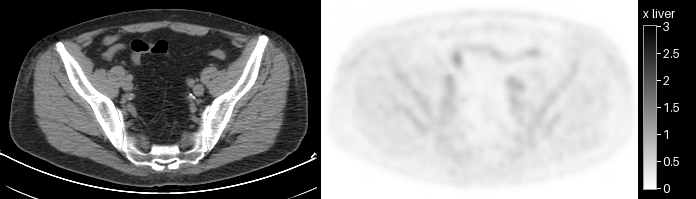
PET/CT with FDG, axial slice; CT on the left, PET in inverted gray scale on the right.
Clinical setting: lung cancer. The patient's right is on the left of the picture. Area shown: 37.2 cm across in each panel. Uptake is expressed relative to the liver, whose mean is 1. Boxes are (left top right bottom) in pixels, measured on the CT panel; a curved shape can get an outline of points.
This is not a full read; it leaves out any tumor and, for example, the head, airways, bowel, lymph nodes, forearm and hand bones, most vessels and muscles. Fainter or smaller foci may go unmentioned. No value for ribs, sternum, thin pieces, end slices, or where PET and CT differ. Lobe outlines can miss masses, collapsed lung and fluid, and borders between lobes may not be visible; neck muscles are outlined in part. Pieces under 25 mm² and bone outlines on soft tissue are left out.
Pelvic level.
The left iliac artery is at (188 78 193 85). Right iliac artery at (126 75 132 80). Left iliac vein: (193 85 203 95). Right iliac vein: (123 81 132 90). Left gluteus maximus, outline 272,120 278,121 278,128 265,147 211,168 202,167 203,162 230,146 239,137, mean uptake 0.3 times the liver's. The right gluteus maximus is at outline 42,119 60,124 118,155 131,169 122,171 59,148 42,131 39,124, mean uptake 0.3 times the liver's. Left gluteus medius, (232 55 287 131), mean uptake 0.3 times the liver's. The right gluteus medius is at (35 60 99 132), mean uptake 0.4 times the liver's. The left gluteus minimus is at outline 267,46 273,50 268,74 261,87 247,101 238,105 239,99 257,77 262,53, mean uptake 0.2 times the liver's. The right gluteus minimus is at outline 51,54 57,56 69,81 89,105 90,112 67,95 50,67, mean uptake 0.4 times the liver's. Left iliopsoas outline 250,42 255,43 254,51 236,82 225,93 214,95 200,80 202,71 208,67 225,70: mean uptake 0.3 times the liver's. Right iliopsoas, (71 48 126 97), mean uptake 0.3 times the liver's. The left ilium is at outline 261,36 267,38 267,43 255,80 234,103 214,145 206,149 205,126 208,109 240,79, mean uptake 0.5 times the liver's. The right ilium is at outline 57,43 63,46 88,82 112,103 121,128 120,147 111,142 91,105 71,83 56,49, mean uptake 0.5 times the liver's. Sacrum, outline 207,110 204,126 205,150 195,163 181,162 175,168 169,168 168,163 164,162 160,164 163,166 161,169 155,169 149,164 136,164 127,157 123,149 124,133 143,154 148,154 153,147 176,147 181,153 192,150 195,146 195,134 199,131 203,114 and (119 114 123 127), mean uptake 0.3 times the liver's.